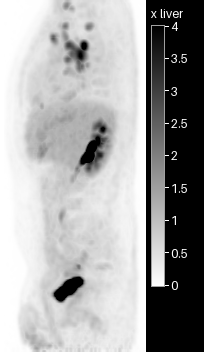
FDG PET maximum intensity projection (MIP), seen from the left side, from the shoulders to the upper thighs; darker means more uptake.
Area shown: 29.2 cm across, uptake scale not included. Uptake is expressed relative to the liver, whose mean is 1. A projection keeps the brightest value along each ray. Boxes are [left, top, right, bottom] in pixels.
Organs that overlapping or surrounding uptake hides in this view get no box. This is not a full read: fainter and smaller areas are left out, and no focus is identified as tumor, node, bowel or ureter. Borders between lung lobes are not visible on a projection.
Visible uptake, head to foot:
Heart: [25, 61, 80, 117]; up to 1.3 x liver
Liver: [23, 96, 117, 185]; around 1.1 on the scale as projected
Bladder: [48, 274, 85, 302]; peak above the display maximum of 4 x liver
Kidney region: [76, 111, 114, 180]; peak above the display maximum of 4 x liver
An area of increased uptake lies at the level of the chest, covering [63, 40, 87, 72]; peak above the display maximum of 4 x liver. A focus of increased uptake lies at the level of the chest, at [49, 34, 58, 45]; up to 2.6 x liver. There is a focus of increased uptake at the level of the chest (up to 2.2 x liver), at [61, 21, 68, 30]. A focus of increased uptake lies at the level of the chest, at [84, 22, 93, 30]; up to 2.1 x liver. Focal uptake at the level of the lower neck, at [62, 1, 69, 10]: up to 1.9 x liver. A focus of increased uptake lies at the level of the chest, at [61, 30, 68, 40]; up to 1.8 x liver.